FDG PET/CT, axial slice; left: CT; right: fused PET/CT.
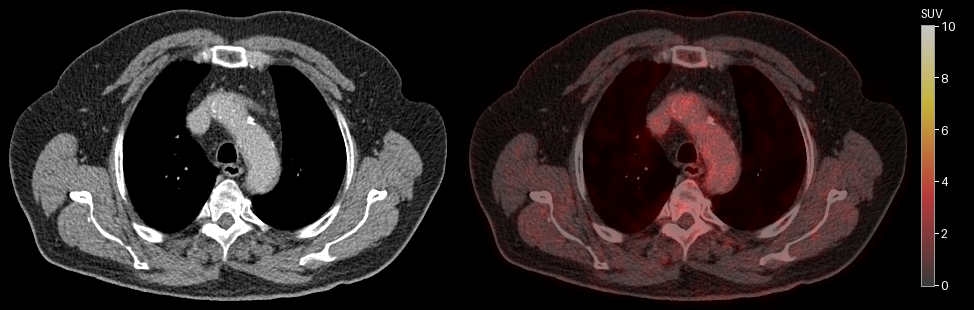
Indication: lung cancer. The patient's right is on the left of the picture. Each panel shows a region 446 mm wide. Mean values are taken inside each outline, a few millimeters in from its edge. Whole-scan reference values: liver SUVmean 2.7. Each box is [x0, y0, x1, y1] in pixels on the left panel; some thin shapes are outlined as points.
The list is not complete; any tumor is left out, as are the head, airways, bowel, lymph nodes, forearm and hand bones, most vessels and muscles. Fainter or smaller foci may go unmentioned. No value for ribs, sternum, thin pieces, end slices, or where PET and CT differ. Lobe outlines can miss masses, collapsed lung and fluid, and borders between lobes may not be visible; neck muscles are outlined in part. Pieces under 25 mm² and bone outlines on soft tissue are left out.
The slice passes through the chest.
The left lower lobe is at [253, 196, 306, 229], SUVmean 0.5, well below the liver. Left upper lobe [262, 68, 345, 223]: SUVmean 0.5, well below the liver. Right upper lobe, [124, 62, 215, 230], SUVmean 0.6, well below the liver. Aorta, [213, 99, 280, 193], SUVmean 2.0, below the liver. Left deep back muscles, [232, 237, 269, 261], SUVmean 0.8. Right deep back muscles [185, 239, 221, 267]: SUVmean 1.1. Left scapula at outline 371,190 385,191 386,194 370,204 364,221 353,232 330,246 329,253 334,258 311,258 301,263 302,257 320,252 360,222. Right scapula: outline 75,191 90,193 94,219 103,230 119,239 123,245 101,233 91,219 90,206 71,197 71,193 and [125, 246, 147, 268]. Sternum at [212, 46, 247, 67]. Vertebrae (parts of two levels) [215, 180, 243, 203] and outline 215,193 221,199 238,202 240,220 254,228 239,233 226,253 214,236 202,230 205,225 228,230 236,223 228,210 213,220 210,202: SUVmean 2.0. Right ribs at [116, 134, 124, 198] and [198, 204, 208, 220] and [135, 224, 161, 241]. Left ribs: outline 336,110 345,122 351,140 352,172 348,187 346,142 339,127 and [242, 200, 267, 229] and outline 338,205 331,221 320,232 311,236 298,236 301,233 299,231 320,221.